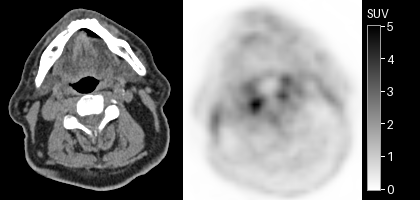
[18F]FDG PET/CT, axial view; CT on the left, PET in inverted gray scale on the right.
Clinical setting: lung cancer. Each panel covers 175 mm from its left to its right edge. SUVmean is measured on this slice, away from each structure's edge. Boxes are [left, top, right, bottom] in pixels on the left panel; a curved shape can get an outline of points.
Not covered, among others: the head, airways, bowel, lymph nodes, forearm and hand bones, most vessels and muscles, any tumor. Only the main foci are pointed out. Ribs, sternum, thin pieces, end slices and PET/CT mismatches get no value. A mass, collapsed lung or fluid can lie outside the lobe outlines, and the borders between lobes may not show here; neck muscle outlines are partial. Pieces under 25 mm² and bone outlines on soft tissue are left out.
Level of the middle cervical spine.
Cervical vertebrae (parts of two levels) at [78, 95, 100, 115] and [99, 98, 101, 111] and [105, 105, 115, 111] and outline 112,110 117,110 117,117 107,121 100,132 92,137 80,127 64,126 67,122 75,121 89,130 95,130 104,120 105,112 and [64, 116, 74, 123].
A focus of increased uptake lies at the level of the middle of the neck, right of the midline, next to the spine, at [66, 98, 78, 112]; peak above SUV 5, the top of the scale.